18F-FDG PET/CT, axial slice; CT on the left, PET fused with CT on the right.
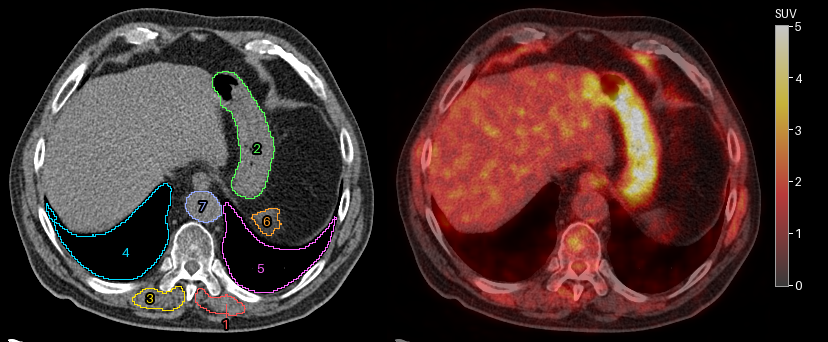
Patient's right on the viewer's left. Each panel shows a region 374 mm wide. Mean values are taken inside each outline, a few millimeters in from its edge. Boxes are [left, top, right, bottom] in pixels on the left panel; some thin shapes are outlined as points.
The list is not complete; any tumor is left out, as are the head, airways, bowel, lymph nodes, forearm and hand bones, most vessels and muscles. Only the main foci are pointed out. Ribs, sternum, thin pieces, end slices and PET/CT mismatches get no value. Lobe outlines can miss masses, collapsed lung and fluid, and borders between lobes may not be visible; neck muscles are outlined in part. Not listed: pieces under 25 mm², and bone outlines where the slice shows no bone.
Level of the lung bases and upper abdomen.
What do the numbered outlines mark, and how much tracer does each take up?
1: left deep back muscles, SUVmean 0.8
2: stomach, SUVmean 4.3, well above the liver
3: right deep back muscles, SUVmean 1.3
4: right lower lobe, SUVmean 0.5, well below the liver
5: left lower lobe, SUVmean 0.5, well below the liver
6: spleen
7: aorta, SUVmean 1.4, below the liver
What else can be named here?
Liver: [43, 62, 227, 231]; SUVmean 1.9
Inferior vena cava: [163, 169, 171, 176]
Vertebrae (parts of two levels): [160, 222, 220, 295] and [186, 284, 195, 299]; SUVmean 1.8
Right ribs: outline 81,63 85,65 82,76 65,101 55,110 52,105 61,86 and [35, 137, 44, 167] and [38, 208, 59, 250] and [161, 258, 171, 272] and [88, 277, 130, 292]
Left ribs: outline 288,54 310,69 311,73 321,83 322,90 319,85 314,87 306,81 299,69 288,61 and [340, 128, 351, 159] and [339, 189, 348, 219] and [283, 260, 324, 296] and outline 215,260 237,286 261,299 246,301 228,290 213,270